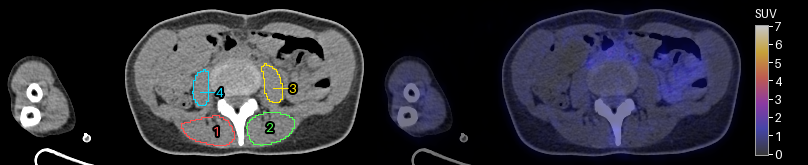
18F-FDG PET/CT, axial view; left: CT; right: fused PET/CT.
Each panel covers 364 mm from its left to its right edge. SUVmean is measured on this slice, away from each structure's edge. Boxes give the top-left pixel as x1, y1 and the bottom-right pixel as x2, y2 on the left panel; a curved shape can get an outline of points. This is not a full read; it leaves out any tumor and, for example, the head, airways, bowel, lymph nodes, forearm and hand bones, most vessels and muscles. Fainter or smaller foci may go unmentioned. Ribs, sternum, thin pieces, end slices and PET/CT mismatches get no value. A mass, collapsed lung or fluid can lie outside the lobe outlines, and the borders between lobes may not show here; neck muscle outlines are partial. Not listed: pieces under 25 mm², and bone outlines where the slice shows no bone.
Abdomen.
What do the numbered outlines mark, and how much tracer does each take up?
1: right deep back muscles, SUVmean 0.4
2: left deep back muscles, SUVmean 0.4
3: left psoas, SUVmean 0.5
4: right psoas, SUVmean 0.5
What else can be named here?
Aorta: x1=238 y1=49 x2=248 y2=58
Vertebrae (parts of two levels): x1=248 y1=99 x2=258 y2=109 and x1=218 y1=101 x2=224 y2=109 and outline 245,104 250,105 252,113 244,119 243,141 239,144 233,122 221,113 221,110 227,105 238,116